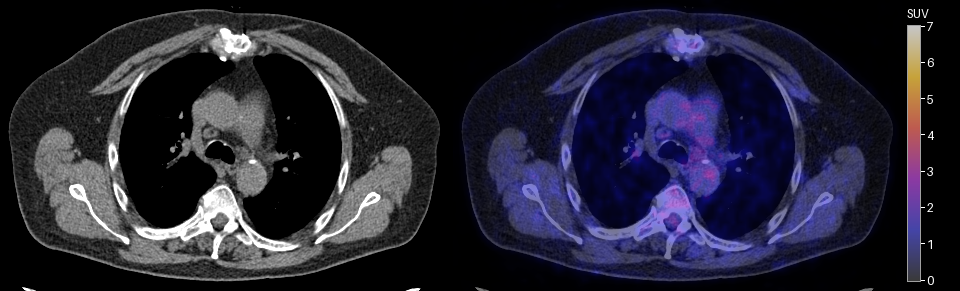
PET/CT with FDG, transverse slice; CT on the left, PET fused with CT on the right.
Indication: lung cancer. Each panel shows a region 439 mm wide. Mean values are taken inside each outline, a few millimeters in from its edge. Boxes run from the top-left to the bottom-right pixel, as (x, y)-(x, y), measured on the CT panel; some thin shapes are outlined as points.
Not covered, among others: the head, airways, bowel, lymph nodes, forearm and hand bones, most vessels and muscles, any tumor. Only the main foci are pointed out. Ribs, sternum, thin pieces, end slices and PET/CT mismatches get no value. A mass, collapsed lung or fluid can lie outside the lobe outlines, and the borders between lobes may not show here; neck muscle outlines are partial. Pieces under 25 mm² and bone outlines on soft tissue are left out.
Chest.
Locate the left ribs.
At (320, 76)-(343, 126) and (338, 161)-(346, 192) and (314, 209)-(333, 232) and outline (239, 212) (242, 220) (261, 237) (296, 246) (288, 249) (258, 246) (238, 222) (236, 216).
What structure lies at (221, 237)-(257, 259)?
Left deep back muscles, SUVmean 1.1.
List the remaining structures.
Right deep back muscles: (177, 233)-(211, 252); SUVmean 0.7
Left upper lobe: (254, 55)-(340, 200); SUVmean 0.6
Right ribs: (120, 75)-(142, 114) and (109, 144)-(117, 169) and (113, 184)-(126, 211) and outline (199, 207) (202, 208) (201, 218) (177, 236) (152, 239) (137, 231) (138, 227) (173, 229) (192, 218)
Sternum: (214, 28)-(250, 58)
Aorta: (207, 92)-(239, 128) and (237, 163)-(266, 195); SUVmean 1.6
Right lower lobe: (138, 201)-(196, 226)
Right upper lobe: (120, 53)-(229, 211); SUVmean 0.6
Left lower lobe: (244, 184)-(325, 237); SUVmean 0.6
Right scapula: outline (74, 184) (80, 184) (83, 187) (95, 215) (113, 232) (127, 238) (127, 243) (102, 226) (92, 215) (87, 204) (71, 194) (69, 189)
Pulmonary artery: (241, 104)-(260, 143)
Left scapula: outline (371, 192) (379, 196) (377, 201) (364, 206) (358, 216) (339, 232) (316, 241) (321, 235) (333, 233) (350, 221) (356, 215) (365, 197)
Vertebrae (parts of two levels): (204, 186)-(239, 216) and outline (206, 213) (213, 213) (214, 215) (209, 218) (211, 229) (198, 232) (188, 239) (181, 239) (181, 235) (197, 226) (204, 219) and (224, 218)-(236, 229) and (227, 226)-(237, 231) and (212, 235)-(225, 257) and (238, 235)-(251, 243); SUVmean 2.0